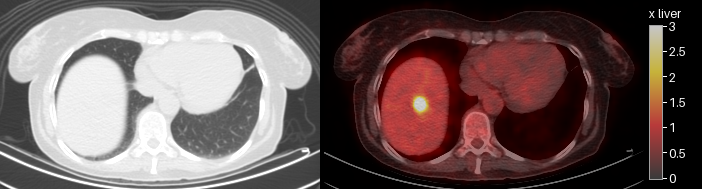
[18F]FDG PET/CT, axial view (lung window); CT on the left, PET fused with CT on the right.
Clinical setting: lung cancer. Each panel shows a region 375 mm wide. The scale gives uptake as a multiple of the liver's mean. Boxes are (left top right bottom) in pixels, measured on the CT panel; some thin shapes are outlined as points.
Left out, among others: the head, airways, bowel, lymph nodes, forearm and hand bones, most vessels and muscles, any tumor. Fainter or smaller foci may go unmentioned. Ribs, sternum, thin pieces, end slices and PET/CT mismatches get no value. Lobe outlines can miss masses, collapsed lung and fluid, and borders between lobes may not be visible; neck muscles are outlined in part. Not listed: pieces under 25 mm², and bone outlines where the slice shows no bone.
Level of the lung bases and upper abdomen.
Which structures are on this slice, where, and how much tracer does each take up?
| Structure | Location | Uptake |
|---|---|---|
| liver | (57 56 124 154) | here 1.0 times the whole liver's mean outside the focus |
| left lower lobe | (171 71 262 158) | mean uptake 0.2 times the liver's |
| right lower lobe | outline 129,125 135,130 134,135 123,152 98,161 86,158 86,156 106,154 115,149 and (54 59 76 95) and (130 96 142 116) | - |
| right middle lobe | (69 37 142 66) | mean uptake 0.2 times the liver's |
| left upper lobe | (234 45 257 72) | - |
| myocardium | outline 217,46 227,46 239,57 241,72 238,83 219,105 205,110 193,108 182,97 180,79 203,55 | - |
| right atrium | (138 63 168 82) | - |
| left ventricle | (189 51 235 100) | mean uptake 0.6 times the liver's |
| right ventricle | (153 44 215 81) | mean uptake 0.7 times the liver's |
| aorta | (158 92 179 113) | mean uptake 0.6 times the liver's |
| inferior vena cava | (138 78 160 94) | - |
| left deep back muscles | (158 155 198 171) | mean uptake 0.3 times the liver's |
| right deep back muscles | (118 155 150 169) | mean uptake 0.3 times the liver's |
| sternum | (148 35 166 43) | - |
| vertebrae (parts of two levels) | (131 112 176 156) and (151 158 156 173) | mean uptake 0.9 times the liver's |
| right ribs | (60 50 71 64) and (49 75 57 91) and (50 104 56 125) and (135 139 139 144) and (58 141 80 162) and (106 149 130 163) | - |
| left ribs | (246 46 258 58) and (259 70 266 85) and (259 100 263 119) and (167 137 199 160) and (226 141 250 162) | - |
There is a focus of increased uptake in the liver (peak over 3 x liver, where the scale ends), at (89 96 103 112).